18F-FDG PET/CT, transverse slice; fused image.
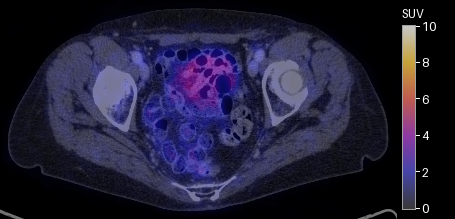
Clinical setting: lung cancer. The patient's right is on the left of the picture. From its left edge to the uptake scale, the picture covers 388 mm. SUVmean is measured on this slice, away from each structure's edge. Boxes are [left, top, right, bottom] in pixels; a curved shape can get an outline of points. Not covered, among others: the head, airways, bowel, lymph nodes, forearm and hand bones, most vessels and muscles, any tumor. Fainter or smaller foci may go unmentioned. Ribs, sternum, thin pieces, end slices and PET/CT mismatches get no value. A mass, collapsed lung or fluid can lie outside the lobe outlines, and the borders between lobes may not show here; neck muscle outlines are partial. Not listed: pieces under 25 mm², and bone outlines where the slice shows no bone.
The slice passes through the pelvis.
Outlined structures:
- Left external iliac or femoral artery: [255, 49, 264, 61]
- Right external iliac or femoral artery: [132, 51, 140, 62]
- Left external iliac or femoral vein: [248, 59, 257, 76]
- Right external iliac or femoral vein: [138, 62, 150, 79]
- Left gluteus maximus: outline 340,114 347,117 347,125 341,136 330,144 306,153 262,178 250,182 241,179 248,166 275,143 303,129 322,125; SUVmean 0.6
- Right gluteus maximus: outline 52,114 74,128 93,131 127,149 164,177 176,190 176,195 121,175 64,147 52,133; SUVmean 0.7
- Left gluteus medius: [315, 59, 347, 119]; SUVmean 0.7
- Right gluteus medius: [48, 57, 80, 121]; SUVmean 0.7
- Left gluteus minimus: [303, 56, 325, 110]; SUVmean 0.7
- Right gluteus minimus: outline 81,63 85,63 85,85 102,118 92,115 75,92 75,74; SUVmean 0.8
- Left iliopsoas: [268, 36, 305, 62]; SUVmean 0.8
- Right iliopsoas: [95, 39, 134, 75]; SUVmean 0.8
- Left ilium and acetabulum: [263, 62, 307, 125]; SUVmean 0.7
- Right ilium and acetabulum: [94, 65, 136, 130]; SUVmean 1.0
- Sacrum: outline 232,177 234,178 214,199 211,198 211,193 200,193 197,196 199,199 192,199 184,189 172,184 217,185 227,182
- Left femur: [282, 72, 305, 91]
Further areas of uptake in the abdomen or pelvis: [189, 66, 193, 71]; peak SUV 4.3 in this picture.